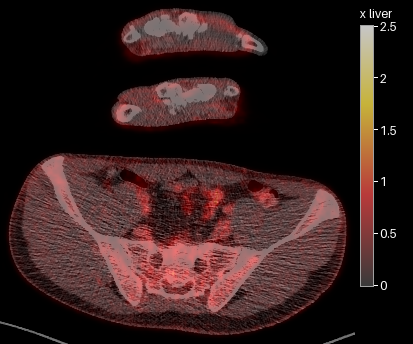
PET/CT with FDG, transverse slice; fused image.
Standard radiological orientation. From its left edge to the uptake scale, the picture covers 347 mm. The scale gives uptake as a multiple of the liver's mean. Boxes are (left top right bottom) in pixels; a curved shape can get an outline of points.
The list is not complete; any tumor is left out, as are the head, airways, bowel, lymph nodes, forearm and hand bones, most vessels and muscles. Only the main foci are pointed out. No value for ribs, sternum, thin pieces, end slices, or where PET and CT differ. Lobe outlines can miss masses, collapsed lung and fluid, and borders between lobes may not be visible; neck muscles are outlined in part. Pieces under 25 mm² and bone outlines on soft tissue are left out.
Pelvic level.
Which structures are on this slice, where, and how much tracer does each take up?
Structures:
Left iliac artery: (223 206 228 213)
Right iliac artery: (140 194 148 201)
Left iliac vein: (217 219 230 236)
Right iliac vein: (142 203 148 215)
Left deep back muscles: (182 299 204 312)
Right deep back muscles: (143 294 171 310); mean uptake 0.3 times the liver's
Left gluteus maximus: (229 279 301 315); mean uptake 0.2 times the liver's
Right gluteus maximus: outline 32,250 45,251 102,283 119,297 124,309 106,309 61,284 38,266; mean uptake 0.2 times the liver's
Left gluteus medius: (246 223 336 287); mean uptake 0.2 times the liver's
Right gluteus medius: (23 196 107 275); mean uptake 0.2 times the liver's
Right gluteus minimus: outline 43,180 60,207 79,226 80,232 51,212 41,195; mean uptake 0.3 times the liver's
Left iliopsoas: (226 199 312 245); mean uptake 0.2 times the liver's
Right iliopsoas: (69 174 142 233); mean uptake 0.2 times the liver's
Left ilium: outline 319,190 334,198 339,210 337,217 321,222 269,252 228,301 213,312 208,304 211,287 233,268 240,251 244,248 261,250 290,233 309,212; mean uptake 0.5 times the liver's
Right ilium: outline 55,157 62,159 65,180 82,214 98,231 122,239 128,265 141,283 141,294 135,305 122,295 94,238 57,199 41,169 44,162; mean uptake 0.5 times the liver's
Sacrum: (122 240 239 298); mean uptake 0.6 times the liver's